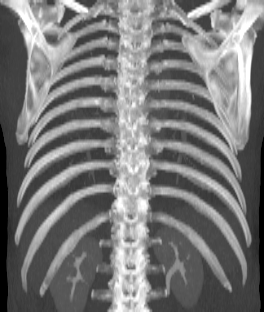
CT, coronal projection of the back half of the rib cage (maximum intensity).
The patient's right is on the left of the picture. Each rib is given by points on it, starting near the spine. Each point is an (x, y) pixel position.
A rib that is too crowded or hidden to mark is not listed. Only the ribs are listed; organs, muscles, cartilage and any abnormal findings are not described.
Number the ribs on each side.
Left 1st rib: (168, 3)
Right 2nd rib: (85, 11) (65, 28)
Left 2nd rib: (166, 15) (206, 33)
Right 3rd rib: (106, 25) (85, 30)
Left 3rd rib: (165, 27) (185, 32)
Right 4th rib: (106, 42) (85, 48)
Left 4th rib: (164, 45) (183, 50)
Right 5th rib: (104, 61) (82, 65) (60, 75)
Left 5th rib: (161, 65) (183, 64)
Right 6th rib: (102, 82) (81, 82) (59, 92)
Left 6th rib: (159, 85) (180, 84) (200, 91)
Right 7th rib: (100, 103) (79, 102) (58, 110)
Left 7th rib: (158, 104) (179, 104) (200, 113)
Right 8th rib: (101, 123) (80, 124) (60, 131)
Left 8th rib: (159, 123) (180, 125) (201, 134)
Right 9th rib: (102, 143) (81, 145) (61, 153)
Left 9th rib: (160, 145) (182, 147) (203, 158)
Right 10th rib: (103, 164) (82, 167) (61, 179)
Left 10th rib: (161, 164) (182, 170) (203, 181)
Right 11th rib: (103, 186) (82, 192) (60, 210)
Left 11th rib: (161, 189) (182, 193) (202, 205)
Right 12th rib: (101, 217) (80, 232) (59, 257)
Left 12th rib: (159, 216) (180, 226) (200, 244)